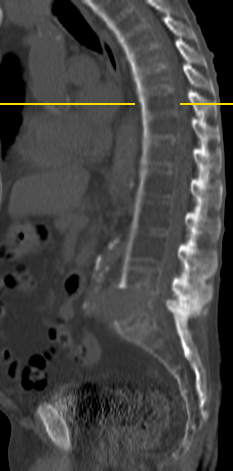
The yellow line on this side view shows where the following axial slice lies.
The slice is at T10.
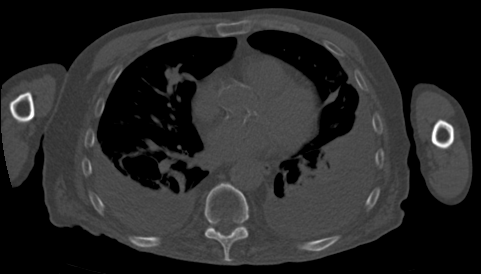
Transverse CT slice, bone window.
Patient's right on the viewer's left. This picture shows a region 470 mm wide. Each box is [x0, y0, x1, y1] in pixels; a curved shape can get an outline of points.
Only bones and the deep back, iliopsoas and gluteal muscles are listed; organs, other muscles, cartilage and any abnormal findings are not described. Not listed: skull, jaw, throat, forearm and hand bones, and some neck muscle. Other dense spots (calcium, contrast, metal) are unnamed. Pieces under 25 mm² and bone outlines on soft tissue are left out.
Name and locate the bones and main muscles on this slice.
Structures:
T10 vertebra: [204, 183, 248, 223] and outline 211,227 221,235 230,235 237,227 247,230 247,237 234,240 230,244 230,260 224,259 224,247 219,240 204,235
Left 5th rib: [324, 43, 344, 55]
Left 6th rib: [355, 70, 367, 91]
Left 7th rib: [372, 113, 382, 134]
Left 8th rib: [375, 149, 382, 168]
Left 9th rib: [365, 189, 379, 209]
Left 10th rib: [298, 236, 339, 249]
Right 5th rib: [107, 67, 122, 82]
Right 6th rib: [95, 98, 103, 115]
Right 7th rib: [84, 129, 94, 148]
Right 8th rib: [83, 158, 91, 175]
Right 9th rib: [89, 193, 103, 215]
Right 10th rib: [129, 236, 159, 246]
Sternum: [216, 20, 250, 35]
Left humerus: [431, 119, 454, 148]
Right humerus: [9, 91, 34, 122]
Left deep back muscles: [234, 243, 276, 262]
Right deep back muscles: [177, 241, 220, 260]